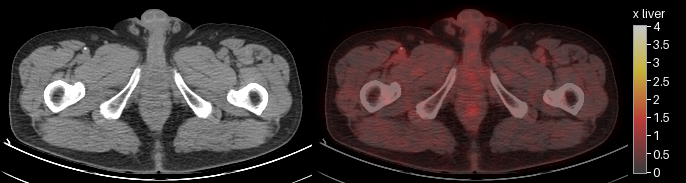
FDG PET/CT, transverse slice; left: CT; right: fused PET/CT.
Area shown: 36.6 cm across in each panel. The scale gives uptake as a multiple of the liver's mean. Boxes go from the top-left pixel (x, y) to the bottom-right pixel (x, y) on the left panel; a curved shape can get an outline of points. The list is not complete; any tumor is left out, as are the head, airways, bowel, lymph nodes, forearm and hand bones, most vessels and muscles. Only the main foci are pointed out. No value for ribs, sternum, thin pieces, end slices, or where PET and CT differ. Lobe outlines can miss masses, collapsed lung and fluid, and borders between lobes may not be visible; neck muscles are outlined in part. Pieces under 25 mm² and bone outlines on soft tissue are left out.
Pelvic level.
Left gluteus maximus (176, 120) to (270, 152): about 0.3 x liver. The right gluteus maximus is at (40, 119) to (138, 152), about 0.4 x liver. The left ischiopubic ramus and ischium are at outline (173, 71) (193, 93) (209, 103) (211, 109) (206, 117) (199, 117) (188, 104) (175, 83), about 0.4 x liver. Right ischiopubic ramus and ischium outline (137, 68) (140, 70) (139, 78) (118, 117) (104, 117) (100, 111) (101, 104) (120, 92): about 0.4 x liver. The left femur is at (227, 83) to (267, 114), about 0.3 x liver. Right femur, (44, 80) to (84, 112), about 0.4 x liver.